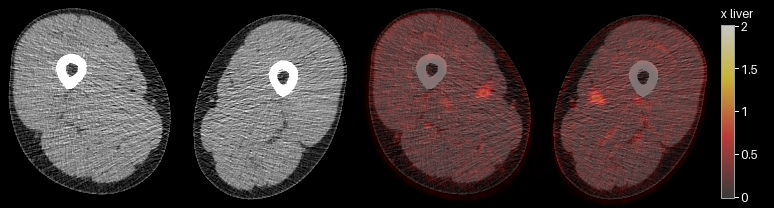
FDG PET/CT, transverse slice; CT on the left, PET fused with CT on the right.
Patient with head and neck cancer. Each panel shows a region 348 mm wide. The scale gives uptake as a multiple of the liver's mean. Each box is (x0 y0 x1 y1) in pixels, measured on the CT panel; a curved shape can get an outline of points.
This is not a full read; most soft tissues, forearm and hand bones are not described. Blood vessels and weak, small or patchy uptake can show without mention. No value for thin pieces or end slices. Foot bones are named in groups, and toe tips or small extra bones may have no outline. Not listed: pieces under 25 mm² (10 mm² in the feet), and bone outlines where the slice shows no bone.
Thigh level.
On this slice:
- Left femur: (268 60 297 96); mean uptake 0.1 times the liver's
- Right femur: (56 53 86 89); mean uptake 0.1 times the liver's